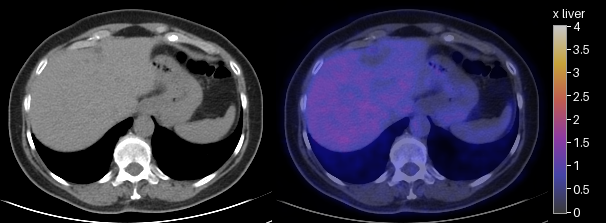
18F-FDG PET/CT, transverse slice; left: CT; right: fused PET/CT.
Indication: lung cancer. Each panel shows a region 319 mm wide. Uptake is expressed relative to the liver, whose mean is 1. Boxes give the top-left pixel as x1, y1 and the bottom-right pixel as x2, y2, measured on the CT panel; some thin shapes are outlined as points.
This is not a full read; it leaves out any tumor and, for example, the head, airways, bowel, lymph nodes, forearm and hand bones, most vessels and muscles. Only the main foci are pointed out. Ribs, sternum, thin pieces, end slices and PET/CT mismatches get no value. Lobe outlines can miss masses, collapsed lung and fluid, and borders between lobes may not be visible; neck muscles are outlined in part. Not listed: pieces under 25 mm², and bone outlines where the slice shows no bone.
Level of the lung bases and upper abdomen.
Anatomy and uptake:
- Liver: x1=31 y1=37 x2=158 y2=150; here 1.0 times the whole liver's mean
- Left lower lobe: x1=151 y1=119 x2=241 y2=178; mean uptake 0.3 times the liver's
- Right lower lobe: outline 128,118 131,119 130,126 117,137 106,172 94,181 76,182 54,173 41,158 32,139 34,137 40,145 54,153 79,153 97,144 113,127; mean uptake 0.6 times the liver's
- Spleen: x1=175 y1=105 x2=234 y2=141; mean uptake 0.6 times the liver's
- Stomach: x1=144 y1=55 x2=202 y2=126; mean uptake 0.6 times the liver's
- Aorta: x1=134 y1=115 x2=153 y2=136; mean uptake 0.8 times the liver's
- Inferior vena cava: x1=112 y1=109 x2=122 y2=120
- Left deep back muscles: x1=140 y1=183 x2=187 y2=199; mean uptake 0.3 times the liver's
- Right deep back muscles: x1=81 y1=184 x2=130 y2=201; mean uptake 0.4 times the liver's
- Vertebrae (parts of two levels): x1=112 y1=138 x2=157 y2=185 and x1=131 y1=190 x2=139 y2=199; mean uptake 0.7 times the liver's
- Right ribs: x1=36 y1=60 x2=46 y2=74 and x1=25 y1=95 x2=29 y2=110 and x1=27 y1=132 x2=33 y2=148 and x1=99 y1=170 x2=113 y2=182 and x1=50 y1=173 x2=67 y2=185
- Left ribs: x1=231 y1=62 x2=239 y2=74 and x1=241 y1=94 x2=245 y2=108 and x1=234 y1=135 x2=243 y2=154 and x1=152 y1=165 x2=168 y2=178 and x1=194 y1=174 x2=215 y2=186